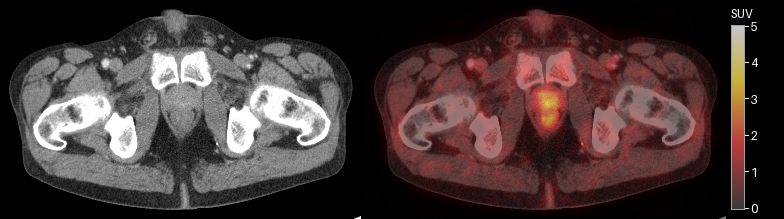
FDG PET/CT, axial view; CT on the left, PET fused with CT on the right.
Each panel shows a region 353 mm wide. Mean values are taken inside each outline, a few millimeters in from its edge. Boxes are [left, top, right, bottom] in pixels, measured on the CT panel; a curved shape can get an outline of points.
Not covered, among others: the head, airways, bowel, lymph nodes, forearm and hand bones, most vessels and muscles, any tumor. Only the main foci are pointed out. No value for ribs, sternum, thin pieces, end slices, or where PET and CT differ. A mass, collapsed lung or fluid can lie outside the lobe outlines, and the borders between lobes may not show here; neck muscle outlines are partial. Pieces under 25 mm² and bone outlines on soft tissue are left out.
Pelvis.
The right femoral artery is at [102, 59, 109, 67]. Left femoral vein: [235, 55, 246, 64]. The right femoral vein is at [110, 59, 121, 69]. Left gluteus maximus [196, 145, 331, 189]: SUVmean 0.6. Right gluteus maximus, [38, 151, 169, 191], SUVmean 0.7. The left iliopsoas is at [259, 62, 298, 89], SUVmean 0.8. The right iliopsoas is at [70, 67, 100, 87], SUVmean 0.7. Left ischium, [227, 107, 260, 152], SUVmean 0.8. The left pubic bone is at [181, 51, 211, 86], SUVmean 1.4. The right ischium is at [107, 116, 137, 157], SUVmean 0.8. Right pubic bone, [152, 53, 177, 89], SUVmean 1.1. Left femur [249, 84, 330, 144]: SUVmean 0.4. Right femur [33, 93, 110, 150]: SUVmean 0.5.